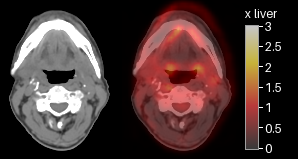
FDG PET/CT, axial slice; left: CT; right: fused PET/CT.
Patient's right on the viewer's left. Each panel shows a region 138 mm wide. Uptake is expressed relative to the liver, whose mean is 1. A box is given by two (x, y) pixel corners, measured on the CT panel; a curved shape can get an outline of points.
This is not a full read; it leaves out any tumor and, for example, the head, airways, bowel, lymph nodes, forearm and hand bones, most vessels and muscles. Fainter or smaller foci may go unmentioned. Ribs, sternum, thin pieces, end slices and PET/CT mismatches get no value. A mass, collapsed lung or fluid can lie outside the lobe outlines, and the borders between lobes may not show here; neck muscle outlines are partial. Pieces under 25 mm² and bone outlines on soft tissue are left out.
Level of the upper cervical spine.
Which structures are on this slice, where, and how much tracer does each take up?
Cervical vertebrae (parts of two levels): (36, 86)-(82, 115) and (57, 122)-(61, 127); mean uptake 0.9 times the liver's
Focal uptake at the level of the upper neck, left of the midline, in front of the spine, at (72, 65)-(80, 71): peak uptake 1.7 times the liver's mean. Focal uptake at the level of the upper neck, right of the midline, in front of the spine, at (45, 65)-(51, 71): peak uptake 1.5 times the liver's mean.